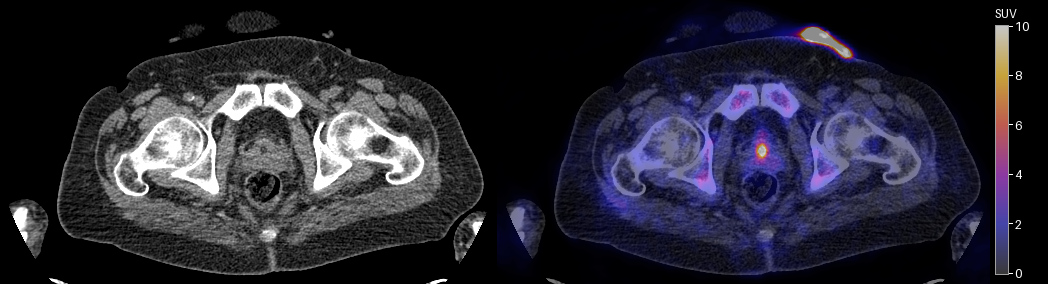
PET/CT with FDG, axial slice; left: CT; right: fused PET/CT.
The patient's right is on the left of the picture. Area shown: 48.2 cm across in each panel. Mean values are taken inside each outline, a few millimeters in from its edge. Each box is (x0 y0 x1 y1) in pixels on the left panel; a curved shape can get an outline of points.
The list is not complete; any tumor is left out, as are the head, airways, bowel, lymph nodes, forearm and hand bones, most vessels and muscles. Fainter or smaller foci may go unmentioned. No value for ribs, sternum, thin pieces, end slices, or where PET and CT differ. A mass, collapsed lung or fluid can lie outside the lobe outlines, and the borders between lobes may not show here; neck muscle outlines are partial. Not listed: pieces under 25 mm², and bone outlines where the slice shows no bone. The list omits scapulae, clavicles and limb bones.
Pelvic level.
The left iliac or femoral artery is at (330 86 340 96). Right iliac or femoral artery at (184 92 193 100). The left iliac or femoral vein is at (319 89 330 100). Right iliac or femoral vein at (194 95 203 105). Left gluteus maximus, (291 186 429 239), SUVmean 0.6. Right gluteus maximus (119 198 244 248): SUVmean 0.9. Left iliopsoas (350 92 389 126): SUVmean 0.8. The right iliopsoas is at (148 98 180 116), SUVmean 0.8. Left hip bone (314 122 351 190) and (265 83 302 116): SUVmean 2.2. Right hip bone outline 209,117 214,143 214,178 218,183 214,195 193,182 171,175 174,169 187,165 206,148 208,136 197,122 and (219 83 261 119): SUVmean 2.3. The coccyx or lowest sacrum is at (262 228 276 241).
Further areas of uptake in the abdomen or pelvis: (299 26 356 58) and (258 141 271 161); brightest of these: peak above SUV 10, the top of the scale.